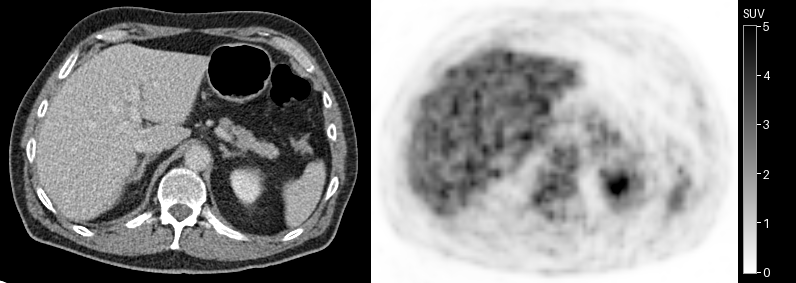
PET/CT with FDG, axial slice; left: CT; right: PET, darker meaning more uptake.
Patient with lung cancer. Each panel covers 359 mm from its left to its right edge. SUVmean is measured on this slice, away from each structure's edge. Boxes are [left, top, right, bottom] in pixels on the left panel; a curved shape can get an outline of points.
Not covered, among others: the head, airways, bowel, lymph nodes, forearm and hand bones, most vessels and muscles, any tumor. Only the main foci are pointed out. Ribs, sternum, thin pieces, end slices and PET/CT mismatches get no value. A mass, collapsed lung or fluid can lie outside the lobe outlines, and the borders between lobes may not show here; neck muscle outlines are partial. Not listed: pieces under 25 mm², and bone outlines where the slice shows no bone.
Abdominal level.
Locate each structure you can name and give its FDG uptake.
Anatomy and uptake:
- Left adrenal gland: [219, 144, 240, 159]
- Right adrenal gland: [129, 155, 154, 180]
- Left kidney: [232, 171, 258, 202]; SUVmean 4.9
- Liver: [36, 43, 209, 220]; SUVmean 2.9
- Pancreas: outline 224,118 233,126 251,132 256,140 274,144 278,149 277,156 262,157 252,150 242,150 234,134 219,128; SUVmean 1.7
- Spleen: [281, 160, 326, 228]; SUVmean 1.8
- Stomach: [205, 43, 274, 103]; SUVmean 0.3
- Aorta: [184, 146, 209, 170]; SUVmean 2.8
- Inferior vena cava: [135, 137, 163, 154]; SUVmean 2.8
- Portal and splenic vein: [130, 87, 141, 122] and [216, 129, 238, 146]
- Left deep back muscles: [182, 229, 263, 259]; SUVmean 0.7
- Right deep back muscles: [99, 228, 171, 251]; SUVmean 0.9
- Vertebra: [158, 169, 204, 248] and [199, 221, 209, 227]; SUVmean 2.9
- Right ribs: [59, 55, 77, 77] and [38, 101, 46, 116] and [27, 140, 34, 162] and [38, 189, 54, 211] and [126, 213, 150, 227] and [75, 226, 92, 236]
- Left ribs: [324, 92, 331, 106] and [329, 124, 335, 139] and [326, 178, 337, 199] and outline 207,208 223,226 253,239 251,241 238,239 216,230 201,215 and [282, 229, 301, 240]
On PET there is increased uptake at [238, 176, 256, 195], in or next to the left kidney (peak above SUV 5, the top of the scale).